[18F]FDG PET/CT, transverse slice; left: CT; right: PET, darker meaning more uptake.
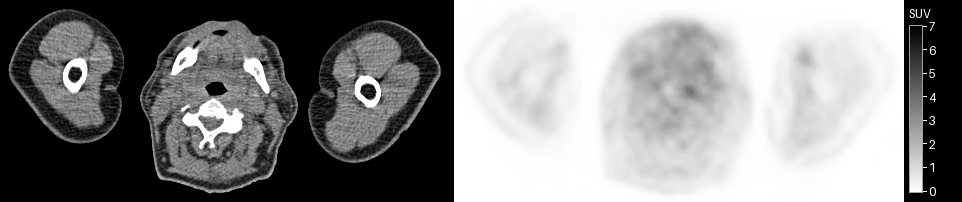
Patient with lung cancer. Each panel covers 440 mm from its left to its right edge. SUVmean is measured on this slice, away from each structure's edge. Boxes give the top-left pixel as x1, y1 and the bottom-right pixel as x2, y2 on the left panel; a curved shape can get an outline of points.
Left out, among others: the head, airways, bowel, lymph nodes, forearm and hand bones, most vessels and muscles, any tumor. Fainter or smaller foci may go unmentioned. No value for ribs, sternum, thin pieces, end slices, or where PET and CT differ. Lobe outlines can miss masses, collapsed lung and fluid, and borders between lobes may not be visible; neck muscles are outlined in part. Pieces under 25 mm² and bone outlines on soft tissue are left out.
Level of the middle cervical spine.
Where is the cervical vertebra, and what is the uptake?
Outline 210,99 223,105 229,116 237,108 242,114 242,123 236,132 218,132 212,138 214,146 210,147 210,142 206,141 200,147 203,131 196,124 189,126 184,123 183,118 187,114 196,114; SUVmean 2.0.
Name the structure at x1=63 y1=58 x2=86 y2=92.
Right humerus, SUVmean 0.6.
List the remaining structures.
Left humerus: x1=355 y1=75 x2=380 y2=107; SUVmean 0.5